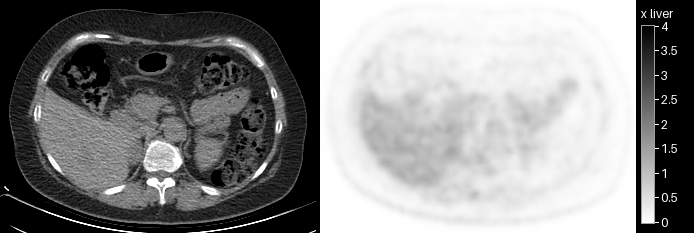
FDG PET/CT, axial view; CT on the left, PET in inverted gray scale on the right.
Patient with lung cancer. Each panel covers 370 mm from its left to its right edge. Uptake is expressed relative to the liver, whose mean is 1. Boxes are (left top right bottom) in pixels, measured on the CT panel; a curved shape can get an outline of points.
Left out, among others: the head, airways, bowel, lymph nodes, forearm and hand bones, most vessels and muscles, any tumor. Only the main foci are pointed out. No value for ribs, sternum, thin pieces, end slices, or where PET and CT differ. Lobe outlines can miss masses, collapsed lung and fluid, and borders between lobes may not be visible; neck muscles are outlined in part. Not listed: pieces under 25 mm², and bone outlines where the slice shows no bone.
Abdomen.
Anatomy and uptake:
- Liver: (41 88 136 187); here 1.1 times the whole liver's mean
- Pancreas: (126 93 163 118); mean uptake 0.8 times the liver's
- Spleen: (195 139 222 170); mean uptake 0.7 times the liver's
- Stomach: (136 51 172 74); mean uptake 0.1 times the liver's
- Aorta: (163 117 186 141); mean uptake 0.8 times the liver's
- Inferior vena cava: (136 121 158 136)
- Portal and splenic vein: (154 99 166 105)
- Left deep back muscles: (166 184 211 209); mean uptake 0.4 times the liver's
- Right deep back muscles: (113 185 157 205); mean uptake 0.6 times the liver's
- Vertebra: (144 141 180 171) and outline 149,179 155,179 160,183 166,179 173,181 173,184 166,187 163,191 163,203 160,203 159,190 147,182
- Right ribs: (42 70 49 81) and (35 105 39 120) and (47 154 61 172) and (104 186 123 193)
- Left ribs: (257 59 262 65) and (271 87 276 98) and (276 121 281 132) and (254 162 266 177) and (201 187 218 194)